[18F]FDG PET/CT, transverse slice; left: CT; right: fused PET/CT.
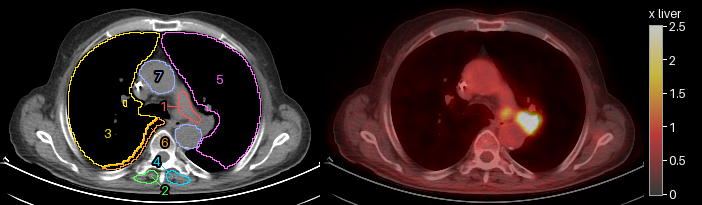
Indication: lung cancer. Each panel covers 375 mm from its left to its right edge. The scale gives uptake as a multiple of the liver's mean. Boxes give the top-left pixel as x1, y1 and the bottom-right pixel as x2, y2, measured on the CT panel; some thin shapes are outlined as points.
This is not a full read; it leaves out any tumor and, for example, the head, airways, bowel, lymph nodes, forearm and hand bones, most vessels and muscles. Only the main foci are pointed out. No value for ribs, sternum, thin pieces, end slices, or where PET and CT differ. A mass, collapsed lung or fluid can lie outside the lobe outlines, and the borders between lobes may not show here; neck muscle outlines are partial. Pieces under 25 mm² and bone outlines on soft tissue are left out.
The slice passes through the chest.
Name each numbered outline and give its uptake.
1: pulmonary artery
2: right deep back muscles
3: right upper lobe, mean uptake 0.2 times the liver's
4: left deep back muscles
5: left upper lobe, mean uptake 0.2 times the liver's
6: right lower lobe
7: aorta, mean uptake 0.8 times the liver's
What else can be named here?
Left lower lobe: x1=187 y1=149 x2=223 y2=172
Left scapula: x1=250 y1=133 x2=287 y2=168
Right scapula: outline 38,131 47,133 51,137 54,148 60,157 73,164 77,170 62,161 57,156 52,146 38,136
Sternum: x1=150 y1=20 x2=181 y2=31
Vertebrae (parts of two levels): x1=136 y1=130 x2=187 y2=174 and x1=159 y1=172 x2=163 y2=181; mean uptake 0.8 times the liver's
Right ribs: x1=86 y1=33 x2=110 y2=50 and outline 64,109 70,133 77,148 77,155 70,147 61,124 60,113 and x1=103 y1=168 x2=126 y2=179
Left ribs: x1=220 y1=35 x2=244 y2=54 and outline 260,128 262,129 261,137 254,152 241,168 234,171 238,162 251,147 and x1=186 y1=160 x2=210 y2=178
There is a focus of increased uptake in the chest, left of the midline, next to the left upper lobe and the aorta (peak above 2.5 times the liver's mean, the top of the scale), at x1=194 y1=110 x2=218 y2=134.